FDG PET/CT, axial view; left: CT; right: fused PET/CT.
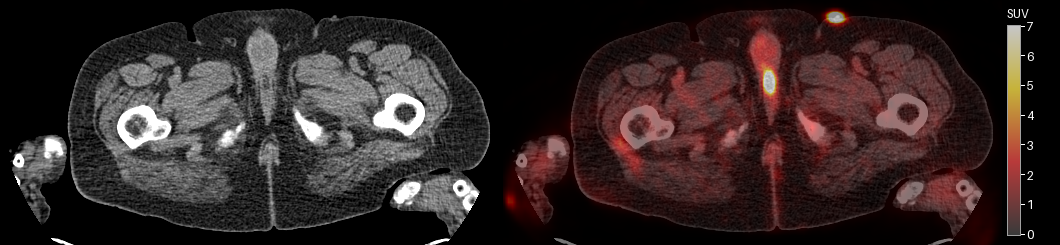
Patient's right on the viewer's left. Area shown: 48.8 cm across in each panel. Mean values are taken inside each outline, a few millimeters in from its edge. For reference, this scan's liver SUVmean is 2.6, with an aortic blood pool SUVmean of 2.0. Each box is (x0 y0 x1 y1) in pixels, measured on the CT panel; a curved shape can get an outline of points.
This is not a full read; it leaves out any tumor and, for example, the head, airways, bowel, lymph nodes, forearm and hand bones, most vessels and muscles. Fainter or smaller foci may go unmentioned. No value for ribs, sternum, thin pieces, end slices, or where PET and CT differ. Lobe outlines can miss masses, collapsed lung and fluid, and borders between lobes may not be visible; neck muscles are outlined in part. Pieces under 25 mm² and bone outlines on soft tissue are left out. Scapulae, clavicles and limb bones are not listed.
The slice passes through the pelvis.
| Structure | Location | Uptake |
|---|---|---|
| left gluteus maximus | (310 141 419 193) | SUVmean 0.6 |
| right gluteus maximus | (119 157 228 200) | SUVmean 0.7 |
| left hip bone | (294 108 321 141) | - |
| right hip bone | (222 123 243 145) | - |
There is increased uptake outside the named organs at (323 11 341 22) (peak above SUV 7, the top of the scale). Uptake is also increased at (260 68 273 95) (peak above SUV 7, the top of the scale).